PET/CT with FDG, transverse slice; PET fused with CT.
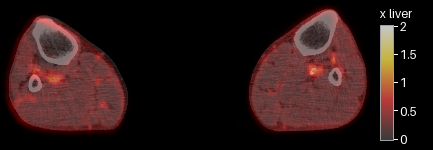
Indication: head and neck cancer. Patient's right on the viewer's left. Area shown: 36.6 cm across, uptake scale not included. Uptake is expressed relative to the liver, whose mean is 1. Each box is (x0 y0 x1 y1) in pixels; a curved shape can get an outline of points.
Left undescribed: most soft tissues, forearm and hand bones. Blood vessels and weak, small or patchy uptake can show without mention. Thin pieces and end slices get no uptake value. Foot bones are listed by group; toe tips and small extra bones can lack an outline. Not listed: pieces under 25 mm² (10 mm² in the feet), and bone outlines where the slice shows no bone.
The slice passes through the lower legs.
[{"structure": "left fibula", "location": "(328 68 341 85)"}, {"structure": "right fibula", "location": "(28 75 41 92)"}, {"structure": "left tibia", "location": "(294 10 337 56)", "uptake": "mean uptake 0.1 times the liver's"}, {"structure": "right tibia", "location": "(32 18 77 65)", "uptake": "mean uptake 0.1 times the liver's"}]